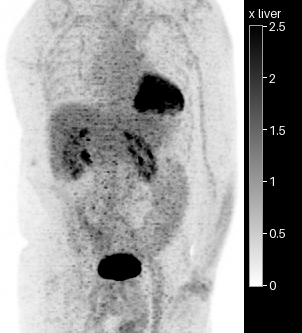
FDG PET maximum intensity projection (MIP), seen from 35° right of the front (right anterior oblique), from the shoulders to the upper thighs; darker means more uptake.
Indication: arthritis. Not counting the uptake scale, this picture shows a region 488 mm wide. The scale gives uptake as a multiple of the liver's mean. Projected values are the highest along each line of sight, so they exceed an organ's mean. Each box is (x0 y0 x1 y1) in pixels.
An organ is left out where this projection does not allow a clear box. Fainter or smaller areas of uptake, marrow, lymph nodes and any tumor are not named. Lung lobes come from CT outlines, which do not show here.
The heart is at (101 64 186 121), peak above 2.5 times the liver's mean, the top of the scale. Liver, (48 100 177 184), projected value about 1.3 x the liver's mean. The right kidney is at (53 118 97 181), peak above 2.5 times the liver's mean, the top of the scale. Left kidney, (116 125 162 187), peak above 2.5 times the liver's mean, the top of the scale. Urinary bladder (95 251 143 282): peak above 2.5 times the liver's mean, the top of the scale.